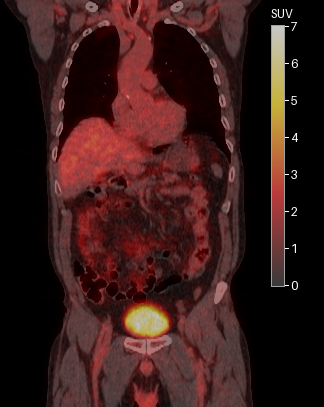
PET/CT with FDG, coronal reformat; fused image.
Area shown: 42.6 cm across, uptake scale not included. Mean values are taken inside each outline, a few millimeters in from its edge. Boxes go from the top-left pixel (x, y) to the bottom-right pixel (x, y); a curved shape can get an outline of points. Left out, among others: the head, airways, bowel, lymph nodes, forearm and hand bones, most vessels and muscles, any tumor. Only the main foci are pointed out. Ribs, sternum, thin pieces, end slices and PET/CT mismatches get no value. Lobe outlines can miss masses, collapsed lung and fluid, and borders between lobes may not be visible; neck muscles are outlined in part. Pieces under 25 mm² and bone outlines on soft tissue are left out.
The plane lies in the middle of the trunk.
The urinary bladder is at (125, 309) to (168, 337), peak over SUV 7, where the scale ends. The liver is at (57, 129) to (147, 198), SUVmean about 2.2. Left lower lobe outline (209, 103) (218, 103) (219, 105) (220, 125) (224, 129) (224, 143) (228, 150) (229, 158) (217, 143) (214, 135) (208, 130) (195, 128) (191, 132) (185, 132) (189, 125) (188, 118) (196, 109) and (153, 146) to (163, 151): SUVmean about 0.3, well below the liver. Right lower lobe: (58, 139) to (64, 151). The right middle lobe is at (60, 90) to (116, 138), SUVmean about 0.5, well below the liver. The left upper lobe is at (153, 24) to (218, 117), SUVmean about 0.4, well below the liver. Right upper lobe, (65, 28) to (118, 97), SUVmean about 0.4, well below the liver. Pancreas (126, 176) to (150, 192) and (160, 173) to (178, 183): SUVmean about 1.1, below the liver. Spleen at (211, 163) to (222, 177). Stomach, (162, 135) to (198, 170), SUVmean about 1.1, below the liver. Left thyroid lobe at (143, 0) to (148, 5). The right thyroid lobe is at (121, 0) to (124, 3). Myocardium outline (164, 98) (173, 99) (184, 107) (186, 111) (185, 125) (172, 140) (155, 142) (149, 138) (146, 132) (143, 114) (147, 116) (150, 127) (158, 135) (170, 135) (178, 128) (180, 123) (180, 113) (173, 104) (158, 104) (156, 102): SUVmean about 1.5, below the liver. Right atrium (110, 94) to (140, 136): SUVmean about 1.7, below the liver. The left ventricle is at (143, 103) to (179, 134), SUVmean about 1.8, below the liver. Right ventricle: (138, 114) to (148, 138). Aorta, (119, 39) to (153, 106), SUVmean about 1.8, below the liver. Left external iliac or femoral artery: (179, 315) to (185, 322). Right external iliac or femoral artery: outline (107, 319) (109, 319) (109, 323) (100, 338) (100, 350) (98, 351) (97, 355) (95, 355) (96, 343) (99, 338) (101, 326). The left external iliac or femoral vein is at (178, 319) to (182, 333). Right external iliac or femoral vein: (102, 324) to (112, 350). Portal and splenic vein at (118, 169) to (122, 172) and (149, 180) to (155, 183). The pulmonary artery is at (139, 71) to (156, 89), SUVmean about 1.9, similar to the liver. The left iliopsoas is at (186, 287) to (215, 361), SUVmean about 0.8. Right iliopsoas (75, 309) to (100, 352): SUVmean about 0.6. Left pubic bone, (146, 336) to (170, 353), SUVmean about 1.2. The left ilium is at (214, 281) to (226, 303), SUVmean about 1.1. Right pubic bone, (124, 338) to (145, 353), SUVmean about 1.4. Left clavicle: (171, 2) to (181, 10). The right clavicle is at (86, 2) to (96, 12). Right ribs: (98, 21) to (108, 27) and (82, 28) to (90, 37) and (71, 43) to (77, 50) and (66, 58) to (71, 67) and (62, 77) to (67, 87) and (59, 99) to (63, 110) and (56, 122) to (62, 136) and (52, 148) to (56, 158) and (54, 180) to (60, 194). Left ribs: (164, 19) to (175, 23) and (188, 28) to (194, 35) and (200, 43) to (208, 52) and (209, 58) to (215, 67) and (213, 75) to (219, 85) and (219, 96) to (224, 106) and (221, 116) to (228, 128) and (225, 141) to (232, 151) and (229, 167) to (233, 181) and (226, 201) to (229, 211).